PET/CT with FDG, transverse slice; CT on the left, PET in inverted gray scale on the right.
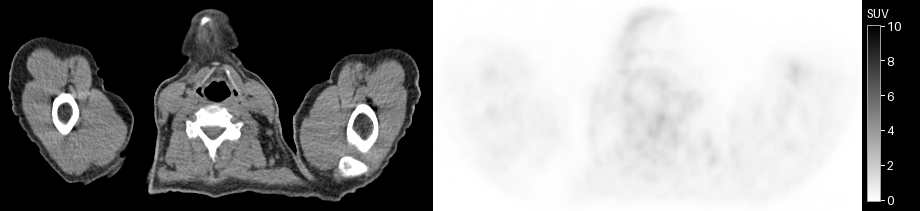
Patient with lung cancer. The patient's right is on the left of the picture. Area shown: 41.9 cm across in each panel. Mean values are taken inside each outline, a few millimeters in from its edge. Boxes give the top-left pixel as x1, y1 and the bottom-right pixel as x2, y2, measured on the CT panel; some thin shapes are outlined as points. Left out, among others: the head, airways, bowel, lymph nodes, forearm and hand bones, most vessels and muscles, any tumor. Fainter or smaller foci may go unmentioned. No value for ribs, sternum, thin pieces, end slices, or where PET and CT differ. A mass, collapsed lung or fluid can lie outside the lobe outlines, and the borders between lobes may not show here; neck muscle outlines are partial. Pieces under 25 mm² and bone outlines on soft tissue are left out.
Level of the middle cervical spine.
Outlined structures:
- Left deep back muscles (part): x1=222 y1=152 x2=234 y2=166
- Left humerus: x1=347 y1=104 x2=378 y2=154; SUVmean about 0.5
- Right humerus: x1=52 y1=94 x2=78 y2=135; SUVmean about 0.7
- Left scapula: x1=339 y1=156 x2=368 y2=176; SUVmean about 0.4
- Cervical vertebra: x1=186 y1=109 x2=242 y2=156; SUVmean about 1.4